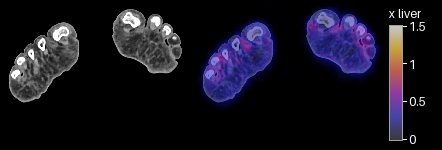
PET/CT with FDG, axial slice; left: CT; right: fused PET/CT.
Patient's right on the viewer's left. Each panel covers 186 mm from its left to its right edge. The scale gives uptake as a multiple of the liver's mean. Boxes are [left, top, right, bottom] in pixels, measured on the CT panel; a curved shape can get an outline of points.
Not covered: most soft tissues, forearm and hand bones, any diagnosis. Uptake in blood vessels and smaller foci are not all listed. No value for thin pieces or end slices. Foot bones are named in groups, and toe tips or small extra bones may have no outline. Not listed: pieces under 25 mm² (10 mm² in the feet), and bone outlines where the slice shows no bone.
The slice passes through the ankles or feet.
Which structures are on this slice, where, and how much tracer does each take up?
Outlined structures:
Left toe bones: [124, 13, 140, 26] and [151, 16, 160, 24] and [164, 27, 169, 33]
Right toe bones: [53, 25, 69, 39] and [38, 37, 44, 50] and [27, 48, 34, 59] and [12, 68, 20, 78] and [18, 57, 24, 66]